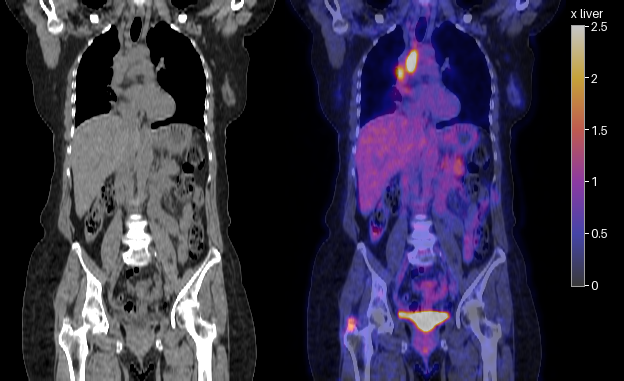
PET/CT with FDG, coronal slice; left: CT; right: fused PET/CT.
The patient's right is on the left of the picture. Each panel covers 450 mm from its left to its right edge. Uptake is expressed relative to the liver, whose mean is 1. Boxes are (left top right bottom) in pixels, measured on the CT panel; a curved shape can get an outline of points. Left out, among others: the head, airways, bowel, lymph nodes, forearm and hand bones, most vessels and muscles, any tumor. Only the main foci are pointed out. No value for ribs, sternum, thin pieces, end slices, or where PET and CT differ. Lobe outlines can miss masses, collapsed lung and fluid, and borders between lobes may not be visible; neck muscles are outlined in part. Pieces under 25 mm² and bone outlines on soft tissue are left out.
The plane lies in the middle of the trunk.
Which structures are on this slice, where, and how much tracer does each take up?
[{"structure": "bladder", "location": "(132 315 160 327)", "uptake": "peak above the display maximum of 2.5 x liver"}, {"structure": "liver", "location": "(71 116 139 218)", "uptake": "here 1.0 times the whole liver's mean"}, {"structure": "lower lobe of the left lung", "location": "(151 97 203 130)", "uptake": "about 0.3 x liver"}, {"structure": "lower lobe of the right lung", "location": "(76 112 83 124) and (87 112 99 118) and (103 109 109 111)"}, {"structure": "middle lobe of the right lung", "location": "(76 84 115 118)", "uptake": "about 0.4 x liver"}, {"structure": "upper lobe of the left lung", "location": "(147 22 205 105)", "uptake": "about 0.2 x liver"}, {"structure": "upper lobe of the right lung", "location": "(76 25 119 93)", "uptake": "about 0.3 x liver"}, {"structure": "pancreas", "location": "(160 159 179 174)", "uptake": "about 1.1 x liver"}, {"structure": "stomach with its contents", "location": "(153 125 191 152)", "uptake": "about 0.7 x liver"}, {"structure": "heart muscle", "location": "outline 158,94 169,94 174,100 175,111 170,118 165,118 164,121 151,121 150,118 147,118 147,112 150,112 151,116 165,116 170,108 168,100 164,96 158,96"}, {"structure": "left atrium", "location": "(126 84 156 111)", "uptake": "about 0.7 x liver"}, {"structure": "right atrium", "location": "(119 103 134 115)"}, {"structure": "left ventricle", "location": "(149 97 169 115)", "uptake": "about 0.8 x liver"}, {"structure": "aorta", "location": "(137 137 153 196) and (134 47 149 61)", "uptake": "about 0.8 x liver"}, {"structure": "left iliac vein", "location": "(166 281 172 293) and (148 247 153 255)"}, {"structure": "right iliac vein", "location": "(110 259 120 283)"}, {"structure": "IVC", "location": "(120 147 134 196) and (123 112 139 127)", "uptake": "about 1.0 x liver"}, {"structure": "pulmonary artery", "location": "(126 59 152 77)", "uptake": "about 0.7 x liver"}, {"structure": "left gluteus medius", "location": "(210 265 224 314)", "uptake": "about 0.3 x liver"}, {"structure": "right gluteus medius", "location": "(56 250 79 327)", "uptake": "about 0.4 x liver"}, {"structure": "left gluteus minimus", "location": "(199 272 210 318)", "uptake": "about 0.2 x liver"}, {"structure": "right gluteus minimus", "location": "(70 275 85 321)"}, {"structure": "left iliopsoas muscle", "location": "outline 151,222 156,222 170,240 170,246 175,256 178,278 181,278 188,269 193,269 194,265 200,265 200,268 192,275 188,283 185,283 182,289 178,290 178,293 176,293 168,278 165,277 158,261", "uptake": "about 0.3 x liver"}, {"structure": "right iliopsoas muscle", "location": "(83 209 120 283)", "uptake": "about 0.4 x liver"}, {"structure": "left iliac bone and acetabulum", "location": "outline 209,250 217,250 219,261 215,261 214,264 210,265 210,268 207,269 200,281 196,294 199,305 197,308 193,308 191,305 190,308 176,311 174,315 175,324 172,327 171,312 174,303 181,290 202,268 209,255", "uptake": "about 0.4 x liver"}, {"structure": "left ischiopubic ramus", "location": "(155 340 161 349)"}, {"structure": "right iliac bone and acetabulum", "location": "outline 72,244 78,244 82,261 90,274 99,281 101,305 108,325 106,333 103,330 97,330 96,319 92,318 91,314 89,318 86,318 86,315 83,314 83,306 86,302 87,278 79,256 72,249", "uptake": "about 0.5 x liver"}, {"structure": "right ischiopubic ramus", "location": "(116 340 121 352)"}, {"structure": "sacrum", "location": "(127 259 145 264)"}, {"structure": "left clavicle", "location": "(179 16 185 21)"}, {"structure": "right clavicle", "location": "(91 16 97 21)"}, {"structure": "left femur", "location": "(178 306 216 380)", "uptake": "about 0.2 x liver"}, {"structure": "right femur", "location": "(59 312 99 380)", "uptake": "about 0.4 x liver"}, {"structure": "left humerus", "location": "(231 0 243 8)"}, {"structure": "right humerus", "location": "(40 0 62 33)", "uptake": "about 0.3 x liver"}, {"structure": "vertebrae (parts of four levels)", "location": "(137 3 140 5) and (131 215 139 218) and (127 222 147 236) and (124 240 148 255)", "uptake": "about 0.7 x liver"}, {"structure": "right ribs", "location": "(102 25 109 33) and (88 41 91 46) and (78 56 80 61) and (73 69 76 77) and (72 81 74 86) and (71 94 74 102) and (72 109 74 118) and (71 125 73 136) and (67 147 70 152) and (67 169 69 174)"}, {"structure": "left ribs", "location": "(171 25 178 30) and (191 41 194 46) and (201 56 203 61) and (205 72 207 77) and (206 87 209 93) and (205 100 208 108) and (204 116 206 124) and (206 134 209 140) and (209 153 211 158)"}]
Increased uptake in or close to the bladder lies at (113 312 162 330); peak above the display maximum of 2.5 x liver.
There is a focus of increased uptake in the chest, right of the midline, next to the upper lobe of the right lung and the pulmonary artery (peak above the display maximum of 2.5 x liver), at (110 50 131 80).